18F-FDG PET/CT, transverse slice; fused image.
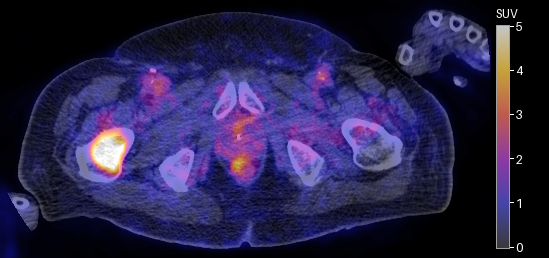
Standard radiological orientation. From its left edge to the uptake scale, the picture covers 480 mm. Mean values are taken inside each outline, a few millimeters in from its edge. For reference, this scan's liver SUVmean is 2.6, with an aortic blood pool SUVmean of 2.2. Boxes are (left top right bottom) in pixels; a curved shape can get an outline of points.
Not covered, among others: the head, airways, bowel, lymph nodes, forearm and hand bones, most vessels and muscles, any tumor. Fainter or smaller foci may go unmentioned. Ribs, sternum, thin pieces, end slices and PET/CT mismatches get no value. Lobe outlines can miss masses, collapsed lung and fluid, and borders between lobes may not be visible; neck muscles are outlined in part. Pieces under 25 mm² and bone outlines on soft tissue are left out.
The slice passes through the pelvis.
[{"structure": "left gluteus maximus", "location": "(287 172 407 214)", "uptake": "SUVmean 0.4"}, {"structure": "right gluteus maximus", "location": "(93 181 218 223)", "uptake": "SUVmean 0.6"}, {"structure": "left iliopsoas", "location": "(340 89 367 114)", "uptake": "SUVmean 0.9"}, {"structure": "right iliopsoas", "location": "(110 101 135 123)", "uptake": "SUVmean 1.0"}, {"structure": "left ischium", "location": "(288 139 323 186)", "uptake": "SUVmean 1.3"}, {"structure": "left pubic bone", "location": "(239 79 262 117)", "uptake": "SUVmean 1.4"}, {"structure": "right ischium", "location": "(159 149 193 191)", "uptake": "SUVmean 1.3"}, {"structure": "right pubic body", "location": "(213 82 235 120)", "uptake": "SUVmean 1.4"}, {"structure": "left femur", "location": "(342 118 401 169)", "uptake": "SUVmean 0.9"}, {"structure": "right femur", "location": "(76 128 133 182)", "uptake": "SUVmean 0.8 away from the focus"}]
There is a focus of increased uptake in the right femur (peak above SUV 5, the top of the scale), at (92 135 123 171).